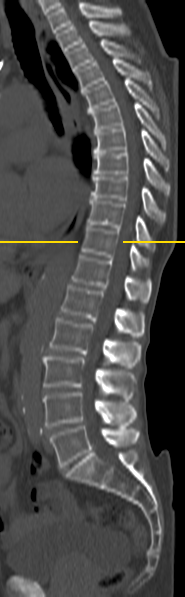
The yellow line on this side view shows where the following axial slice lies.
The slice is at T11.
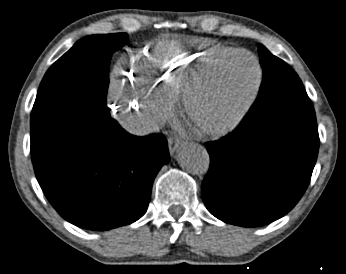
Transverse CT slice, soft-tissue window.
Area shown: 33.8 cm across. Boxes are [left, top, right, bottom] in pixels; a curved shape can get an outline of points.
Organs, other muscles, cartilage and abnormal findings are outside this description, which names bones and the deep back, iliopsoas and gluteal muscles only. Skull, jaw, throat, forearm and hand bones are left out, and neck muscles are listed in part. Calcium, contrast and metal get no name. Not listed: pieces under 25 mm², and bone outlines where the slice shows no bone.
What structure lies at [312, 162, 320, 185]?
Left 9th rib.
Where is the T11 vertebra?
At [153, 169, 201, 232].
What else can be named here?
Right 8th rib: [24, 133, 29, 155]
Right 11th rib: [129, 204, 155, 228]
Left 7th rib: [306, 81, 315, 98]
Left 6th rib: [279, 46, 291, 61]
Right 9th rib: [32, 176, 44, 203]
Part of T10: [170, 224, 181, 242]
Left deep back muscles: [181, 227, 248, 252]
Right 7th rib: [25, 89, 35, 111]
Right deep back muscles: [109, 229, 169, 251]
Right 6th rib: [49, 44, 67, 63]
Left 8th rib: [318, 124, 325, 141]
Left 10th rib: [256, 216, 288, 234]
Left 11th rib: [198, 204, 225, 225]
Right 10th rib: [64, 221, 97, 238]